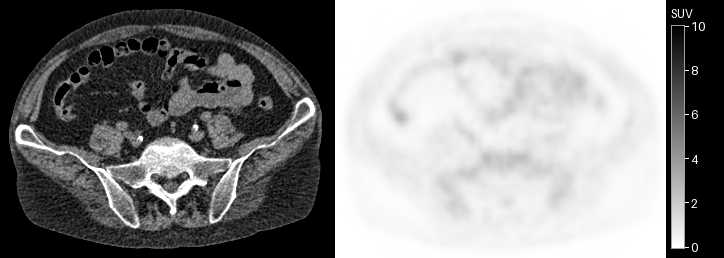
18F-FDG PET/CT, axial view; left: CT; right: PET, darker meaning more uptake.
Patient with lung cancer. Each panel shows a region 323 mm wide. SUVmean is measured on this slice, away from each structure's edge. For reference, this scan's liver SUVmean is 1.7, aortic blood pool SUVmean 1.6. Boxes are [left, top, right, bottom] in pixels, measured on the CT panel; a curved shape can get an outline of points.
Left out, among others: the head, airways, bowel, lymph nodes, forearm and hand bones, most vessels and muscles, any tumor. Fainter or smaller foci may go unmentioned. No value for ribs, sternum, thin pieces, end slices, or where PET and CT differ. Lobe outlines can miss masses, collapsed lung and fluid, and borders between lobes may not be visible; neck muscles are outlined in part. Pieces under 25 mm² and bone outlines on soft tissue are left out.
Pelvis.
On this slice:
- Left iliac artery: [201, 111, 211, 121]
- Right iliac artery: [115, 122, 126, 130]
- Left iliac vein: [190, 130, 205, 141]
- Right iliac vein: [124, 131, 137, 146]
- Left deep back muscles: [178, 196, 203, 226]; SUVmean about 0.5
- Right deep back muscles: [140, 200, 166, 229]; SUVmean about 0.6
- Left gluteus maximus: [234, 179, 270, 215]; SUVmean about 0.6
- Right gluteus maximus: [86, 205, 113, 224] and [75, 193, 83, 198]; SUVmean about 0.6
- Left gluteus medius: outline 306,122 313,123 313,129 303,146 256,184 243,189 241,177 247,162 279,145; SUVmean about 0.8
- Right gluteus medius: outline 26,148 76,165 99,182 105,201 90,201 74,187 38,169 24,155; SUVmean about 0.8
- Left psoas: [206, 114, 236, 146]; SUVmean about 0.9
- Left iliacus: outline 286,120 288,121 277,131 273,138 268,141 258,142 245,152 237,153 238,148 244,142 248,142 255,137 274,133
- Right psoas: [92, 125, 122, 152]; SUVmean about 0.9
- Right iliacus: [66, 147, 100, 164]
- Left ilium: outline 303,97 313,102 313,115 271,146 258,147 243,160 237,173 233,201 220,219 210,223 212,194 230,164 261,143 276,139 289,126 295,105; SUVmean about 1.2
- Right ilium: outline 21,123 28,125 49,147 71,151 87,164 103,168 131,199 139,226 130,227 124,223 110,207 100,177 76,156 68,152 58,155 18,142 15,130; SUVmean about 1.3
- Sacrum: outline 160,142 183,142 198,156 229,159 231,163 223,170 210,173 203,186 194,184 188,192 178,196 176,210 170,213 169,205 148,187 143,184 132,187 122,178 110,176 107,172 110,165 116,167 134,162 149,145; SUVmean about 1.7